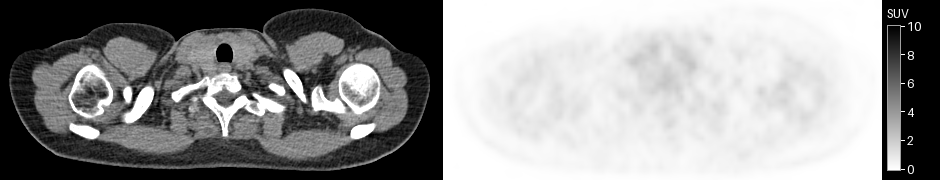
18F-FDG PET/CT, axial view; CT on the left, PET in inverted gray scale on the right.
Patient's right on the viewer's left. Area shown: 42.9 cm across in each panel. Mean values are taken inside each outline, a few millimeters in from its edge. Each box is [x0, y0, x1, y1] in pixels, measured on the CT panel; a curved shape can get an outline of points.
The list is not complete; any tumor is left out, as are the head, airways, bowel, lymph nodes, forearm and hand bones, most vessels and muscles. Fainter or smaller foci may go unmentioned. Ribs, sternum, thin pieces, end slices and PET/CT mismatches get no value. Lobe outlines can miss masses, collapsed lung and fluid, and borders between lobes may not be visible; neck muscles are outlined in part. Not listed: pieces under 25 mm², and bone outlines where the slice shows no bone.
The slice passes through the thoracic inlet.
On this slice:
Left thyroid lobe: [232, 43, 245, 67]
Right thyroid lobe: [202, 49, 214, 70]
Left deep back muscles: [231, 112, 258, 136]; SUVmean about 0.7
Right deep back muscles: [191, 111, 218, 135]; SUVmean about 0.7
Left clavicle: [284, 69, 305, 100]
Right clavicle: [123, 87, 152, 122]; SUVmean about 1.0
Left humerus: [339, 64, 379, 114]; SUVmean about 1.0
Right humerus: [69, 65, 112, 118]; SUVmean about 0.8
Left scapula: [311, 88, 350, 112] and [351, 124, 374, 138]; SUVmean about 1.1
Right scapula: [71, 124, 98, 138] and [125, 89, 134, 109]; SUVmean about 0.9
Vertebrae (parts of two levels): outline 219,74 235,77 239,90 222,88 207,96 223,108 234,102 244,103 227,122 227,135 223,135 219,117 212,108 202,99 190,99 204,97 211,79 and [236, 96, 264, 115]; SUVmean about 1.8
Right rib: [173, 80, 205, 101]
Left ribs: [270, 85, 284, 95] and [254, 94, 282, 110]